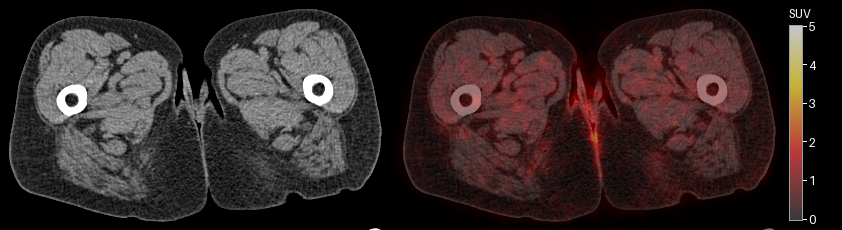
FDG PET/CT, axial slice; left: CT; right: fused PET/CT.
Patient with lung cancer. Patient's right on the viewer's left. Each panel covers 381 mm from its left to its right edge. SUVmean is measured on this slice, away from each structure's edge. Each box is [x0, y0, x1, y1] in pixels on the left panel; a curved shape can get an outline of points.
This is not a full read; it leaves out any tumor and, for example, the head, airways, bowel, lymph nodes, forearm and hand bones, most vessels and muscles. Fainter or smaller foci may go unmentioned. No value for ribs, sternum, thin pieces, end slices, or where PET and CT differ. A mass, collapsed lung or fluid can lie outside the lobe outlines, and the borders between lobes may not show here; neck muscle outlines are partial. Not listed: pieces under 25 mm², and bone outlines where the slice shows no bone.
Upper thighs.
On this slice:
Left gluteus maximus: [299, 122, 341, 171]; SUVmean 0.5
Right gluteus maximus: [57, 132, 139, 194]; SUVmean 0.4
Left femur: [303, 74, 332, 104]; SUVmean 0.7
Right femur: [57, 84, 86, 115]; SUVmean 0.7